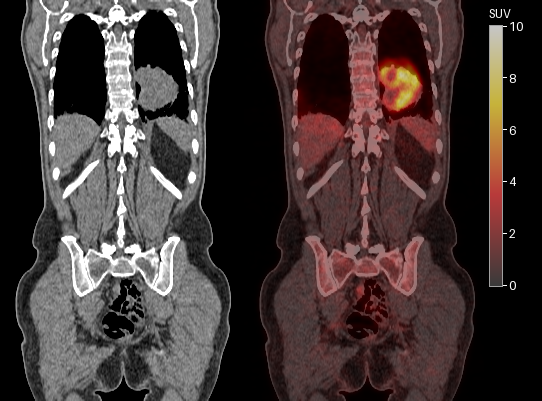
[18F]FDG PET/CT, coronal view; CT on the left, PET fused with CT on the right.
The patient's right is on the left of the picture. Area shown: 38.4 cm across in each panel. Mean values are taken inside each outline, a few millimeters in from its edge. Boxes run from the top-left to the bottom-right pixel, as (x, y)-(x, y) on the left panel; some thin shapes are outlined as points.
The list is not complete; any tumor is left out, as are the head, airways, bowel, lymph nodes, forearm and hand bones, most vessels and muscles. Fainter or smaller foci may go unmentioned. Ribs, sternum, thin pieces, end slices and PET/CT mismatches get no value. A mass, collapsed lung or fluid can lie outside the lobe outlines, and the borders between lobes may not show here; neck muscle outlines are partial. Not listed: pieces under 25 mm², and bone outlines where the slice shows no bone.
The plane lies in the back part of the trunk.
On this slice:
- Liver: (55, 114)-(97, 166); mean SUV 2.0
- Lower lobe of the left lung: outline (135, 47) (158, 58) (169, 60) (176, 66) (183, 67) (184, 78) (181, 78) (177, 83) (170, 74) (170, 67) (161, 59) (157, 61) (140, 59) (135, 65) and (136, 84)-(139, 96)
- Lower lobe of the right lung: (53, 17)-(105, 123); mean SUV 0.6, well below the liver
- Upper lobe of the left lung: (135, 11)-(183, 66); mean SUV 0.6, well below the liver
- Upper lobe of the right lung: (64, 17)-(80, 31)
- Spleen: (158, 120)-(190, 149); mean SUV 2.1, similar to the liver
- Left paraspinal muscles: (125, 159)-(169, 244) and (119, 0)-(133, 10); mean SUV 0.7
- Right paraspinal muscles: (72, 157)-(117, 246) and (95, 0)-(113, 12); mean SUV 0.7
- Left gluteus maximus: (148, 270)-(216, 396); mean SUV 0.6
- Right gluteus maximus: (32, 266)-(105, 396); mean SUV 0.6
- Left gluteus medius: (173, 244)-(188, 286); mean SUV 0.6
- Right gluteus medius: (54, 244)-(71, 289); mean SUV 0.6
- Left iliac bone: (153, 236)-(178, 295); mean SUV 1.8
- Right iliac bone: (62, 236)-(92, 295); mean SUV 1.7
- Sacrum: (84, 249)-(157, 288); mean SUV 1.7
- Left scapula: outline (176, 0) (187, 0) (188, 2) (197, 0) (193, 6) (197, 34) (197, 51) (194, 66) (191, 65) (195, 51) (194, 15) (192, 14) (191, 7) (184, 1)
- Right scapula: outline (39, 0) (41, 0) (46, 9) (59, 9) (62, 4) (67, 2) (62, 14) (52, 10) (48, 15) (48, 29) (43, 49) (44, 57) (47, 60) (46, 65) (44, 65) (42, 59) (46, 11)
- Vertebrae (parts of 16 levels): (114, 0)-(117, 3) and (109, 6)-(124, 16) and (102, 15)-(132, 27) and (107, 32)-(127, 48) and (106, 49)-(128, 63) and (106, 64)-(129, 80) and (107, 79)-(131, 95) and (109, 96)-(131, 110) and (126, 111)-(131, 121) and (111, 112)-(116, 121) and (107, 124)-(121, 151) and (123, 126)-(137, 153) and (107, 146)-(113, 156) and (132, 146)-(137, 156) and (117, 157)-(125, 173) and (117, 176)-(122, 192) and (117, 197)-(125, 213) and (117, 215)-(124, 233) and (118, 234)-(121, 243) and (118, 240)-(122, 246) and (100, 242)-(116, 252) and (125, 244)-(138, 252); mean SUV 1.8
- Right ribs: (60, 13)-(74, 21) and (85, 13)-(102, 23) and (101, 30)-(108, 38) and (53, 32)-(59, 40) and (52, 49)-(58, 59) and (50, 67)-(54, 80) and (48, 90)-(52, 104) and (105, 109)-(110, 119) and (48, 116)-(52, 128) and (101, 129)-(106, 136) and (49, 141)-(54, 155) and outline (95, 161) (97, 162) (92, 170) (64, 198) (64, 191) (67, 186) (90, 163) (94, 163) and (53, 167)-(59, 177)
- Left ribs: (164, 9)-(175, 16) and (133, 11)-(144, 20) and (175, 22)-(181, 31) and (129, 30)-(133, 38) and (180, 41)-(185, 51) and (129, 45)-(130, 53) and (184, 60)-(188, 72) and (187, 82)-(191, 98) and (133, 109)-(137, 119) and (191, 111)-(195, 123) and (137, 129)-(143, 138) and (192, 139)-(196, 151) and outline (151, 167) (160, 172) (164, 178) (171, 182) (177, 189) (179, 196) (176, 194) (175, 196) (168, 188) (160, 183) (151, 170) and (187, 171)-(194, 181)
Increased uptake in the chest, left of the midline, next to the lower lobe of the left lung covers (133, 58)-(177, 110) (SUV up to 8.9 here). Focal uptake in the chest, left of the midline, at (137, 96)-(144, 100): SUV up to 3.4 here.